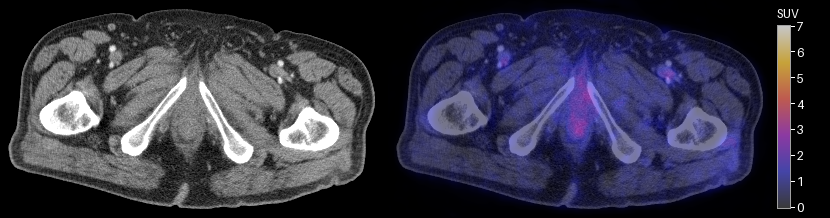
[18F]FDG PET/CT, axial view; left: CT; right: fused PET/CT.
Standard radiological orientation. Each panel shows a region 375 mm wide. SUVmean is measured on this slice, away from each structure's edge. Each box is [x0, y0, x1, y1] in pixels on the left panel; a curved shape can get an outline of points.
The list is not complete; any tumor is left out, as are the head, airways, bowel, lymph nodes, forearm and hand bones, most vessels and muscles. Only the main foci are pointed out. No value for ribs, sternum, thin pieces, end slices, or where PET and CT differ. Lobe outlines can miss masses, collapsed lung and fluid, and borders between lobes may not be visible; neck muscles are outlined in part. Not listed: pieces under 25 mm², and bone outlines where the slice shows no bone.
The slice passes through the pelvis.
Anatomy and uptake:
- Left gluteus maximus: [213, 156, 346, 195]; SUVmean 0.7
- Right gluteus maximus: [25, 136, 161, 186]; SUVmean 0.5
- Left iliopsoas: [297, 101, 302, 108]
- Right iliopsoas: [80, 79, 93, 95]
- Left ischium and pubic bone: outline 199,81 215,99 230,128 252,147 252,154 242,163 233,160 223,149 222,136 200,94; SUVmean 0.8
- Right inferior pubic (ischiopubic) ramus and ischium: outline 182,78 185,78 184,89 155,122 145,148 135,155 123,151 123,135 149,118; SUVmean 0.7
- Left femur: [280, 107, 338, 150]; SUVmean 0.6
- Right femur: [40, 91, 99, 134]; SUVmean 0.4